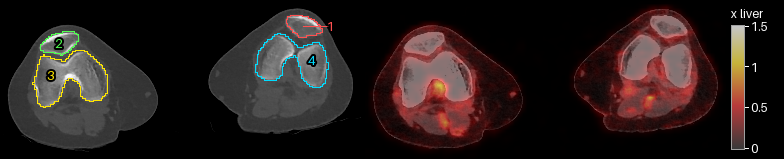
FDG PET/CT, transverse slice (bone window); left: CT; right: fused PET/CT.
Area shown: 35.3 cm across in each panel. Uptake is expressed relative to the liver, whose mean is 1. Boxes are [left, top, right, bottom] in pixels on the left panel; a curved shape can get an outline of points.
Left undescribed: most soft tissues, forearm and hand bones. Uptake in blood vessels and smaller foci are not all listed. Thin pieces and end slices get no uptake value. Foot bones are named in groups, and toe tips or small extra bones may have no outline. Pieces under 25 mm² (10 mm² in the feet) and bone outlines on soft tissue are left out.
At or near the knees.
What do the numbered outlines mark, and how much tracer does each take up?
1: left patella, mean uptake 0.1 times the liver's
2: right patella, mean uptake 0.1 times the liver's
3: right femur, mean uptake 0.1 times the liver's
4: left femur, mean uptake 0.1 times the liver's